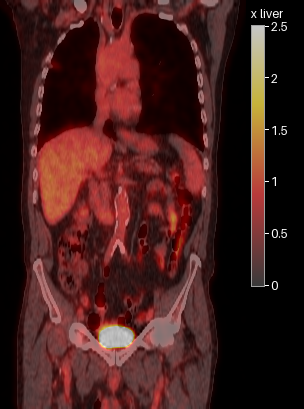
[18F]FDG PET/CT, coronal reformat; fused image.
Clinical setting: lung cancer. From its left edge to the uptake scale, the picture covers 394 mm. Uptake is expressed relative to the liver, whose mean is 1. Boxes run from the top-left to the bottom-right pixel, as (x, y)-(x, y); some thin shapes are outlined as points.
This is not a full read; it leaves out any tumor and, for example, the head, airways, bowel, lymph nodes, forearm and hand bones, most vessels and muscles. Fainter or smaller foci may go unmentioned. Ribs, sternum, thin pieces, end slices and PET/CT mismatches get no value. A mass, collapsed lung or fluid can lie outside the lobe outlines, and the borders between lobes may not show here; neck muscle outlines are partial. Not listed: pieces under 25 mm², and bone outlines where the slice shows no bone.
The plane lies in the middle of the trunk.
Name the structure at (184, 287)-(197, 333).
Left gluteus minimus, mean uptake 0.2 times the liver's.
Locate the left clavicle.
At (158, 0)-(168, 5).
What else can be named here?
Left external iliac artery: (149, 309)-(152, 314)
Liver: (38, 128)-(101, 224) and (105, 137)-(112, 158); mean uptake on this slice 1.1 times the whole liver's mean
Inferior vena cava: (92, 116)-(108, 164)
Portal and splenic vein: (95, 169)-(99, 174) and (135, 162)-(139, 164)
Left external iliac vein: (146, 312)-(151, 321)
Right acetabulum and pubic bone: outline (72, 325) (82, 325) (97, 343) (101, 343) (101, 346) (105, 347) (106, 350) (111, 350) (114, 359) (113, 364) (108, 364) (106, 359) (99, 355) (95, 349) (82, 349) (81, 346) (75, 346) (75, 343) (70, 339); mean uptake 0.5 times the liver's
Left upper lobe: (130, 16)-(196, 111); mean uptake 0.2 times the liver's
Spleen: (169, 134)-(202, 193); mean uptake 0.7 times the liver's
Pulmonary artery: (117, 59)-(137, 77); mean uptake 0.8 times the liver's
Stomach: (124, 134)-(158, 155); mean uptake 0.6 times the liver's
Right gluteus minimus: (35, 284)-(44, 321)
Right external iliac artery: (78, 309)-(81, 314)
Left humerus: (200, 0)-(218, 5)
Left atrium: (109, 87)-(136, 118); mean uptake 0.8 times the liver's
Right iliopsoas: outline (48, 284) (52, 284) (61, 293) (61, 296) (69, 303) (75, 315) (75, 321) (66, 328) (64, 333) (61, 327) (61, 312) (51, 296) and (48, 337)-(65, 358); mean uptake 0.4 times the liver's
Left ilium, acetabulum and pubic bone: outline (193, 253) (199, 259) (200, 268) (197, 268) (194, 272) (194, 277) (187, 290) (178, 330) (162, 330) (157, 346) (149, 346) (148, 349) (145, 349) (144, 346) (137, 346) (121, 364) (116, 364) (118, 350) (124, 350) (125, 347) (129, 347) (130, 343) (143, 333) (147, 325) (154, 321) (154, 318) (167, 317) (187, 283) (190, 274) (190, 256); mean uptake 0.4 times the liver's
Left common iliac artery: (119, 240)-(123, 252)
Right ilium: outline (37, 259) (40, 259) (47, 289) (58, 309) (60, 318) (58, 324) (54, 324) (51, 321) (48, 303) (45, 302) (42, 296) (42, 290) (33, 268); mean uptake 0.5 times the liver's
Left gluteus medius: (194, 272)-(207, 330); mean uptake 0.3 times the liver's
Right common iliac artery: (104, 237)-(118, 261)
Right ribs: (71, 22)-(82, 27) and (58, 34)-(64, 43) and (46, 53)-(52, 61) and (42, 69)-(47, 77) and (39, 87)-(42, 96) and (37, 106)-(41, 115) and (34, 125)-(39, 133) and (31, 147)-(36, 155) and (33, 169)-(36, 180) and (33, 190)-(35, 202)
Right upper lobe: (47, 19)-(98, 77); mean uptake 0.2 times the liver's
Left lower lobe: (138, 91)-(203, 149); mean uptake 0.2 times the liver's
Urinary bladder: (100, 328)-(131, 346); peak above 2.5 times the liver's mean, the top of the scale
Right gluteus medius: (30, 290)-(33, 308)
Left ribs: (160, 12)-(171, 21) and (177, 25)-(187, 33) and (191, 41)-(196, 49) and (195, 59)-(200, 68) and (197, 75)-(202, 86) and (198, 91)-(203, 102) and (201, 112)-(205, 124) and (204, 134)-(207, 146) and (204, 159)-(207, 168) and (202, 187)-(205, 196)
Right middle lobe: (42, 75)-(95, 118); mean uptake 0.2 times the liver's
Left femur: (160, 331)-(174, 346)
Left iliopsoas: outline (186, 265) (189, 265) (189, 271) (183, 289) (178, 293) (167, 314) (164, 317) (156, 317) (154, 311) (155, 293) (167, 293) (171, 287) (175, 287) (181, 280) and (168, 343)-(183, 367); mean uptake 0.3 times the liver's
Aorta: (98, 44)-(132, 86) and (115, 184)-(129, 239); mean uptake 0.9 times the liver's
Right clavicle: (75, 0)-(85, 11)
Right lower lobe: (38, 106)-(94, 149) and (105, 122)-(112, 133); mean uptake 0.2 times the liver's
Right external iliac or femoral vein: (78, 312)-(83, 321)
Pancreas: (98, 181)-(110, 205) and (138, 162)-(159, 174)
Right atrium: (92, 87)-(108, 118); mean uptake 0.8 times the liver's